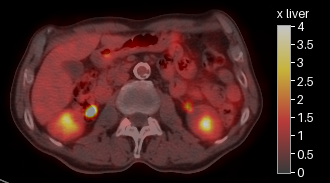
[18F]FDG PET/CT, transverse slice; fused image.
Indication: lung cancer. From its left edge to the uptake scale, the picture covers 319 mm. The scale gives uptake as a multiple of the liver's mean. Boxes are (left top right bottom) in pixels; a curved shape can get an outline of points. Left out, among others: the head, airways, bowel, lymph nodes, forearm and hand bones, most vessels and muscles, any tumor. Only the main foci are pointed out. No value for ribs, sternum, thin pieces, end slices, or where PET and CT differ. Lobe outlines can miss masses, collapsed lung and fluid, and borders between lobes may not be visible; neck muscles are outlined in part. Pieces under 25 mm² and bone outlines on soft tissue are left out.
Abdomen.
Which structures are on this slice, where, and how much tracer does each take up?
[{"structure": "gallbladder", "location": "(61 59 82 77)", "uptake": "mean uptake 0.5 times the liver's"}, {"structure": "left kidney", "location": "(187 104 220 138)", "uptake": "mean uptake 1.8 times the liver's"}, {"structure": "right kidney", "location": "(47 109 83 139)", "uptake": "mean uptake 2.1 times the liver's"}, {"structure": "liver", "location": "outline 83,34 97,34 101,38 103,35 125,38 111,44 103,44 100,40 87,56 61,62 61,69 72,81 72,95 60,111 42,124 34,115 32,107 32,89 39,68 61,39", "uptake": "mean uptake on this slice 1.0 times the whole liver's mean"}, {"structure": "pancreas", "location": "(107 66 122 76)"}, {"structure": "stomach", "location": "(93 30 174 57)", "uptake": "mean uptake 0.9 times the liver's"}, {"structure": "aorta", "location": "(133 63 150 77)", "uptake": "mean uptake 0.7 times the liver's"}, {"structure": "inferior vena cava", "location": "(115 73 128 84)"}, {"structure": "left deep back muscles", "location": "(145 131 201 163)", "uptake": "mean uptake 0.4 times the liver's"}, {"structure": "right deep back muscles", "location": "(75 136 131 163)", "uptake": "mean uptake 0.4 times the liver's"}, {"structure": "left psoas", "location": "(161 95 177 121)"}, {"structure": "right psoas", "location": "(99 98 114 125)", "uptake": "mean uptake 0.3 times the liver's"}, {"structure": "vertebrae (parts of two levels)", "location": "(125 108 133 112) and (148 118 161 134) and (115 119 129 135) and outline 128,126 134,127 138,132 149,126 154,132 143,138 138,157 134,155 136,146 134,139 125,134"}, {"structure": "right ribs", "location": "(24 111 32 128) and (50 139 61 146)"}, {"structure": "left ribs", "location": "(238 73 247 86) and (241 110 248 123) and (215 137 226 143)"}]
Increased uptake in or close to the left kidney lies at (185 103 190 109) and (199 116 212 132); highest among them: peak above 4 times the liver's mean, the top of the scale. On PET there is increased uptake at (58 113 76 132), in or next to the right kidney (peak uptake 3.5 times the liver's mean).
There is increased uptake at (84 105 97 117) (peak above 4 times the liver's mean, the top of the scale).